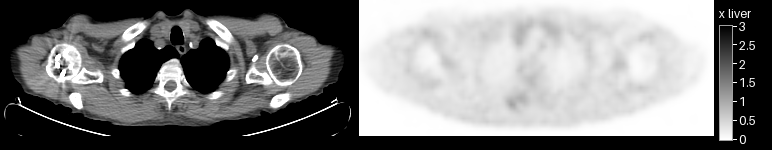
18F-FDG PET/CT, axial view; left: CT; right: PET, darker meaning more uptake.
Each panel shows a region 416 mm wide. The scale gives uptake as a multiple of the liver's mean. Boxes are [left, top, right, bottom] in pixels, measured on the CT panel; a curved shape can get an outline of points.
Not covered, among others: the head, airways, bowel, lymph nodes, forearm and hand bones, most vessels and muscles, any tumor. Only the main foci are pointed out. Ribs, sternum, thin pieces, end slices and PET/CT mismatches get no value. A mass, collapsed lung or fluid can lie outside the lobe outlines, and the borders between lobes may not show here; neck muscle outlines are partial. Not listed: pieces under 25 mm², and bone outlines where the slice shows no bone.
Level of the thoracic inlet.
On this slice:
- Left upper lobe: [181, 38, 227, 92]; mean uptake 0.2 times the liver's
- Right upper lobe: [120, 40, 177, 92]; mean uptake 0.2 times the liver's
- Left thyroid lobe: [175, 21, 189, 35]
- Right thyroid lobe: [162, 22, 174, 37]
- Left deep back muscles: [173, 96, 195, 111]; mean uptake 0.5 times the liver's
- Right deep back muscles: [144, 95, 166, 111]; mean uptake 0.8 times the liver's
- Left clavicle: [211, 22, 231, 43]
- Right clavicle: [123, 24, 142, 42]
- Left humerus: [266, 45, 301, 85]; mean uptake 0.1 times the liver's
- Right humerus: [47, 44, 81, 81]; mean uptake 0.1 times the liver's
- Left scapula: [246, 57, 272, 84] and [271, 93, 290, 106]; mean uptake 0.4 times the liver's
- Right scapula: [67, 67, 102, 83] and [69, 93, 81, 107]; mean uptake 0.3 times the liver's
- Vertebrae (parts of two levels): [162, 59, 180, 72] and outline 168,73 178,74 182,87 191,92 190,95 185,93 178,95 169,107 166,97 153,91 158,86 161,75
- Right ribs: [122, 43, 133, 52] and [111, 69, 119, 77] and [120, 89, 130, 95]
- Left ribs: [216, 40, 228, 49] and [226, 70, 234, 80] and [207, 92, 221, 98]